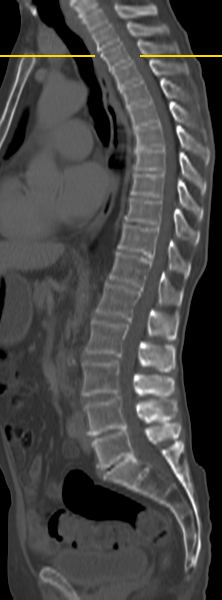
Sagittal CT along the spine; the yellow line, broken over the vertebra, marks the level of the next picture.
The line runs through the body of T3.
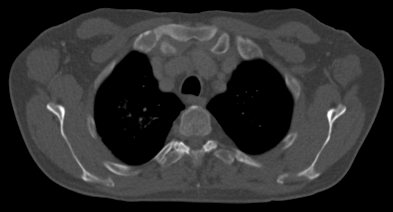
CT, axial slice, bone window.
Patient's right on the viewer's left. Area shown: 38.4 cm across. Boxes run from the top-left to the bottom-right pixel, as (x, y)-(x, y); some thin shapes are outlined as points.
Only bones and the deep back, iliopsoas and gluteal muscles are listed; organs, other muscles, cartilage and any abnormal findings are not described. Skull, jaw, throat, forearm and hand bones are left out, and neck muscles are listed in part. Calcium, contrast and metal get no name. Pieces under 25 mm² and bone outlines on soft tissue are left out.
T3 vertebra at (179, 106)-(211, 136) and (186, 147)-(212, 166). The part of T4 is at (161, 141)-(188, 166) and (215, 149)-(232, 163) and (203, 141)-(215, 148). Left 1st rib at (238, 38)-(262, 59). Left 2nd rib at (286, 75)-(299, 100). The left 3rd rib is at (283, 133)-(295, 148). Left 4th rib at (230, 151)-(260, 166). Right 1st rib: (133, 37)-(150, 52). The right 2nd rib is at (95, 63)-(114, 88). Right 3rd rib: (89, 117)-(95, 137). Right 4th rib: (104, 161)-(138, 176) and (153, 138)-(175, 162). Sternum at (160, 24)-(218, 41). Left clavicle: (211, 32)-(230, 53). The right clavicle is at (160, 39)-(175, 52). Left scapula at outline (338, 104) (343, 105) (345, 111) (333, 122) (329, 140) (316, 161) (315, 168) (319, 174) (313, 178) (298, 176) (279, 182) (278, 177) (284, 170) (298, 173) (312, 162) (328, 133) (327, 111). Right scapula: outline (52, 101) (65, 109) (63, 130) (78, 160) (95, 176) (99, 176) (102, 173) (100, 167) (104, 167) (112, 184) (85, 180) (81, 176) (81, 170) (61, 134) (59, 120) (47, 108). Left deep back muscles: (203, 158)-(234, 182). The right deep back muscles are at (161, 160)-(192, 183).